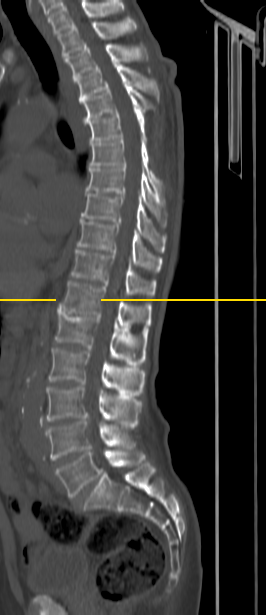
Sagittal CT along the spine; the yellow line, broken over the vertebra, marks the level of the next picture.
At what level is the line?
Level: T12.
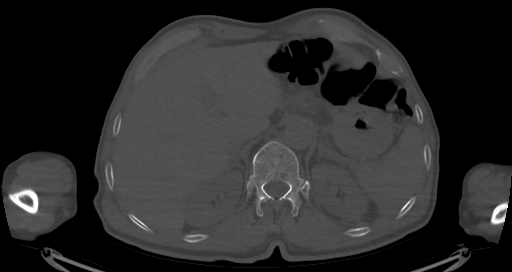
Axial CT, bone window.
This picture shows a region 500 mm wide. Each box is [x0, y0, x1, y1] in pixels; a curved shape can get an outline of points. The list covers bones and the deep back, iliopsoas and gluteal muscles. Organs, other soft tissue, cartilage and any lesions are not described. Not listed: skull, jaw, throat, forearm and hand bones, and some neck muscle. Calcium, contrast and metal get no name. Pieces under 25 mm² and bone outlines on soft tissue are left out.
Labeled structures:
T12 vertebra: [250, 141, 302, 215]
Left 7th rib: [396, 68, 402, 75]
Left 8th rib: [415, 105, 422, 123]
Left 9th rib: [424, 146, 430, 168]
Left 10th rib: [397, 198, 414, 218]
Left 11th rib: [345, 228, 369, 236]
Left 12th rib: [301, 181, 309, 195]
Right 8th rib: [113, 114, 120, 135]
Right 9th rib: [105, 163, 113, 190]
Right 10th rib: [129, 214, 150, 232]
Right 11th rib: [183, 235, 206, 241]
Right 12th rib: [247, 185, 252, 193]
Left humerus: [491, 202, 506, 224]
Right humerus: [9, 187, 38, 214]
Left deep back muscles: [282, 212, 340, 246]
Right deep back muscles: [214, 211, 269, 247]